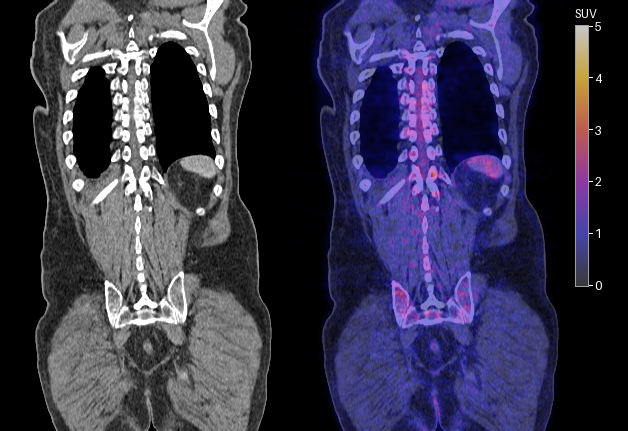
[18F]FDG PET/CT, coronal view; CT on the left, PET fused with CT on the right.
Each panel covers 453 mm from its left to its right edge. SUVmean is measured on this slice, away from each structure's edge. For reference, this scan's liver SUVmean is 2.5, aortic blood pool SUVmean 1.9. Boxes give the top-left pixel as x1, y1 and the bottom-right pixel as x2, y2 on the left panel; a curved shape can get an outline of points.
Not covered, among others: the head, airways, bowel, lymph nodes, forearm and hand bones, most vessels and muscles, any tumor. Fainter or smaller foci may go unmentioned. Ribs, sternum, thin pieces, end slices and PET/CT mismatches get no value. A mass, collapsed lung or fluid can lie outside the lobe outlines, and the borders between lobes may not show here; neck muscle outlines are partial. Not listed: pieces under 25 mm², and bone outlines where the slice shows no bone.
The plane lies in the back part of the trunk.
Left lower lobe x1=151 y1=41 x2=214 y2=171: SUVmean 0.4, well below the liver. The right lower lobe is at x1=73 y1=67 x2=111 y2=177, SUVmean 0.5, well below the liver. The spleen is at x1=179 y1=156 x2=216 y2=179, SUVmean 1.8, below the liver. The left deep back muscles are at x1=142 y1=197 x2=184 y2=297 and x1=134 y1=15 x2=154 y2=46, SUVmean 0.9. Right deep back muscles x1=87 y1=187 x2=138 y2=301 and x1=106 y1=21 x2=128 y2=50: SUVmean 1.0. The left gluteus maximus is at x1=170 y1=289 x2=258 y2=430, SUVmean 0.7. Right gluteus maximus, x1=51 y1=292 x2=127 y2=430, SUVmean 0.7. The left gluteus medius is at x1=186 y1=274 x2=203 y2=293. Left ilium, x1=168 y1=272 x2=186 y2=321, SUVmean 1.4. Right ilium x1=104 y1=281 x2=121 y2=323: SUVmean 1.7. The sacrum is at outline 141,287 145,287 145,295 151,302 158,304 163,298 166,300 166,303 174,309 176,323 166,319 154,319 145,323 131,321 115,327 122,305 128,307 127,310 132,317 137,312 138,309 132,305 136,304 142,297, SUVmean 1.4. Left scapula outline 207,0 222,0 206,26 206,33 214,60 214,78 210,74 212,58 204,32 196,27 189,27 184,23 191,22 194,24 201,21 206,10: SUVmean 1.3. The right scapula is at x1=60 y1=32 x2=85 y2=63. Vertebrae (parts of 16 levels) x1=128 y1=15 x2=131 y2=20 and x1=129 y1=28 x2=133 y2=36 and x1=148 y1=36 x2=151 y2=40 and x1=126 y1=41 x2=138 y2=50 and x1=111 y1=49 x2=147 y2=63 and x1=118 y1=62 x2=127 y2=74 and x1=135 y1=62 x2=140 y2=76 and x1=122 y1=81 x2=126 y2=93 and x1=134 y1=82 x2=143 y2=96 and x1=131 y1=97 x2=143 y2=111 and x1=121 y1=99 x2=129 y2=111 and x1=121 y1=114 x2=130 y2=128 and x1=132 y1=114 x2=144 y2=128 and x1=122 y1=131 x2=129 y2=141 and x1=136 y1=131 x2=144 y2=143 and x1=122 y1=146 x2=130 y2=160 and x1=140 y1=148 x2=147 y2=160 and x1=121 y1=167 x2=134 y2=190 and x1=140 y1=167 x2=150 y2=188 and x1=145 y1=184 x2=151 y2=198 and x1=125 y1=186 x2=129 y2=194 and x1=134 y1=195 x2=141 y2=209 and x1=148 y1=206 x2=151 y2=211 and x1=135 y1=216 x2=139 y2=231 and x1=135 y1=236 x2=140 y2=252 and x1=136 y1=257 x2=142 y2=269 and x1=137 y1=274 x2=143 y2=280: SUVmean 1.8. The right ribs are at x1=82 y1=51 x2=108 y2=63 and x1=104 y1=64 x2=115 y2=72 and x1=71 y1=69 x2=86 y2=81 and x1=111 y1=77 x2=119 y2=89 and x1=66 y1=90 x2=75 y2=102 and x1=113 y1=92 x2=120 y2=104 and x1=63 y1=111 x2=70 y2=125 and x1=115 y1=111 x2=120 y2=119 and x1=113 y1=127 x2=120 y2=138 and x1=62 y1=131 x2=70 y2=143 and x1=112 y1=150 x2=119 y2=160 and x1=66 y1=156 x2=73 y2=168 and x1=73 y1=180 x2=81 y2=190 and outline 113,180 116,181 105,196 100,200 91,203 105,187 112,183. Left ribs at x1=160 y1=30 x2=186 y2=38 and x1=186 y1=47 x2=197 y2=55 and x1=149 y1=49 x2=155 y2=55 and x1=142 y1=62 x2=149 y2=74 and x1=197 y1=64 x2=205 y2=76 and x1=141 y1=77 x2=147 y2=91 and x1=203 y1=84 x2=211 y2=96 and x1=143 y1=94 x2=147 y2=102 and x1=210 y1=105 x2=216 y2=117 and x1=143 y1=109 x2=148 y2=119 and x1=145 y1=122 x2=150 y2=134 and x1=212 y1=129 x2=219 y2=143 and x1=148 y1=146 x2=154 y2=155 and x1=216 y1=156 x2=223 y2=170 and x1=152 y1=171 x2=162 y2=183 and x1=215 y1=186 x2=221 y2=196 and x1=197 y1=208 x2=204 y2=215.